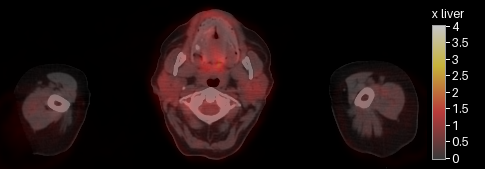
18F-FDG PET/CT, axial slice; PET fused with CT.
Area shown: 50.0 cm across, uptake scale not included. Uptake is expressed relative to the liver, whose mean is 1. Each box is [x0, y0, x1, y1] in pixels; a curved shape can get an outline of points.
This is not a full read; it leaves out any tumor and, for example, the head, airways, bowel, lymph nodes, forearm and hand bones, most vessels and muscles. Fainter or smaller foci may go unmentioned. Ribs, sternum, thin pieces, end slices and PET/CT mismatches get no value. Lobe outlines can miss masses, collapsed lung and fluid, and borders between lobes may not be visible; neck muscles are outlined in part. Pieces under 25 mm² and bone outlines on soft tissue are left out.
Level of the upper cervical spine.
Left humerus, [355, 88, 373, 107], about 0.4 x liver. Right humerus, [48, 95, 68, 111], about 0.4 x liver. The cervical vertebrae (parts of two levels) are at outline 209,87 236,100 239,105 231,107 221,117 207,123 188,105 179,101 and [206, 93, 214, 101].